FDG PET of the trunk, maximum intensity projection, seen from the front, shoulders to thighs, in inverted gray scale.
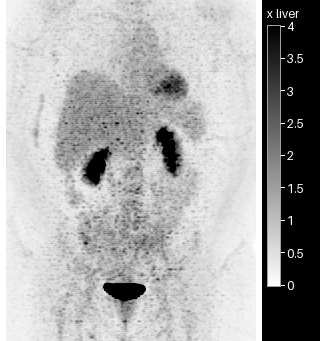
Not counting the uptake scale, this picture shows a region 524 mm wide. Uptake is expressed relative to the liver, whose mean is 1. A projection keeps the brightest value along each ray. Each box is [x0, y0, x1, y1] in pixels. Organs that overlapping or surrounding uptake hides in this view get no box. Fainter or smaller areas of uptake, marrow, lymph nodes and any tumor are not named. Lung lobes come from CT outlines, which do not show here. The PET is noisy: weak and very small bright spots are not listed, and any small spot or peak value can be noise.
Heart [112, 50, 189, 109]: peak above the display maximum of 4 x liver. Liver, [55, 69, 173, 178], around 1.6 on the scale as projected. The spleen is at [152, 97, 204, 143], around 1.2 on the scale as projected. Left kidney [150, 121, 185, 183]: peak above the display maximum of 4 x liver. Right kidney, [78, 142, 115, 192], peak above the display maximum of 4 x liver. Bladder [102, 277, 146, 308]: peak above the display maximum of 4 x liver.